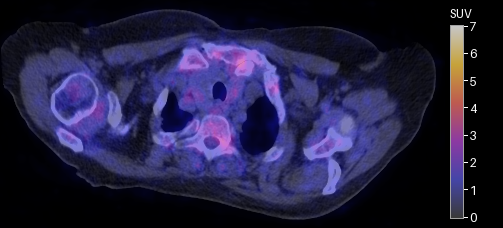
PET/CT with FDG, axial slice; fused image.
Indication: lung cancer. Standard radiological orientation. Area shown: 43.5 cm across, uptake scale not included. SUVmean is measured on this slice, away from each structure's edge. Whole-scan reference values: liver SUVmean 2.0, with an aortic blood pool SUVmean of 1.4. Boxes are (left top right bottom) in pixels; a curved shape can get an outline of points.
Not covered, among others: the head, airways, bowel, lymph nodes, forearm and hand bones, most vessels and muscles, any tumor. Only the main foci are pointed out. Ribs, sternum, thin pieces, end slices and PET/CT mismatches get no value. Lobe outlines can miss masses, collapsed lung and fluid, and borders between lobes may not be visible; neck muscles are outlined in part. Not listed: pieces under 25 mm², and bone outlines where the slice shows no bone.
Lower neck and top of the chest.
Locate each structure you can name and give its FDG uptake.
[{"structure": "left upper lobe", "location": "(241 99 276 152)", "uptake": "SUVmean 0.5, well below the liver"}, {"structure": "right upper lobe", "location": "(163 96 190 130)"}, {"structure": "left thyroid lobe", "location": "(218 73 242 99)", "uptake": "SUVmean 2.0, similar to the liver"}, {"structure": "right thyroid lobe", "location": "(196 74 217 98)", "uptake": "SUVmean 1.2, below the liver"}, {"structure": "left deep back muscles", "location": "(212 156 242 180)", "uptake": "SUVmean 1.2"}, {"structure": "right deep back muscles", "location": "(174 150 202 172)", "uptake": "SUVmean 1.1"}, {"structure": "left clavicle", "location": "(234 62 255 75)"}, {"structure": "right clavicle", "location": "(173 47 208 70) and (111 124 128 134)", "uptake": "SUVmean 2.1"}, {"structure": "left humerus", "location": "(333 115 355 135)"}, {"structure": "right humerus", "location": "(51 73 98 125)", "uptake": "SUVmean 1.5"}, {"structure": "left scapula", "location": "outline 332,127 351,136 352,143 334,155 340,176 334,190 323,193 328,180 327,162 323,158 310,159 304,150 322,140", "uptake": "SUVmean 1.6"}, {"structure": "right scapula", "location": "(105 94 121 129) and (57 127 82 151)", "uptake": "SUVmean 1.3"}, {"structure": "sternum", "location": "(201 43 254 64)"}, {"structure": "vertebra", "location": "(175 114 239 158)", "uptake": "SUVmean 2.3"}, {"structure": "right ribs", "location": "(154 90 166 115) and (154 131 176 146)"}, {"structure": "left ribs", "location": "(266 64 283 123) and (263 147 282 161)"}]